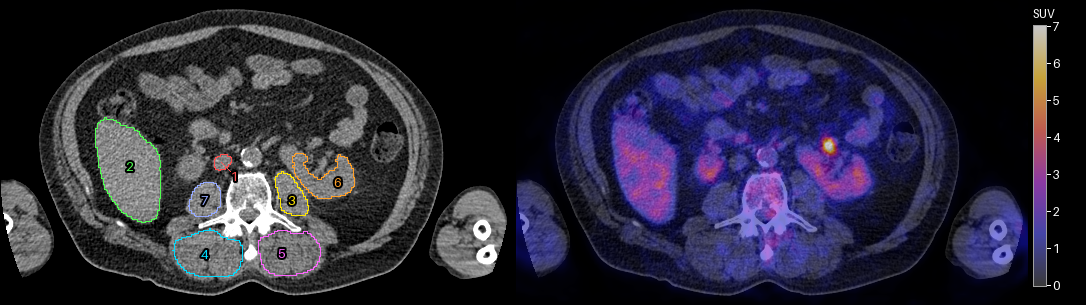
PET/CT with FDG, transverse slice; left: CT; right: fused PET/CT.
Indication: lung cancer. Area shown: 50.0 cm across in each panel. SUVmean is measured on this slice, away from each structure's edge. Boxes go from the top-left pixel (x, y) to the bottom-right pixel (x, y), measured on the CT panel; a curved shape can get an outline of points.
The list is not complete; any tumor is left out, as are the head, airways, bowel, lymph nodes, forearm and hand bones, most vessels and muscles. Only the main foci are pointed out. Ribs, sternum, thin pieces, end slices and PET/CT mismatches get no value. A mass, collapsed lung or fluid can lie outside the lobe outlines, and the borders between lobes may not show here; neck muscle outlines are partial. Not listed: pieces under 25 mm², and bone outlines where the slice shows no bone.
Abdomen.
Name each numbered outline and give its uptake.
1: IVC, mean SUV 1.1
2: liver, mean SUV 2.4
3: left psoas muscle, mean SUV 1.0
4: right paraspinal muscles, mean SUV 0.8
5: left paraspinal muscles, mean SUV 1.0
6: left kidney, mean SUV 2.9
7: right psoas muscle, mean SUV 0.9
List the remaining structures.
Right kidney: (181, 156) to (193, 164)
Aorta: (241, 147) to (262, 166); mean SUV 1.8
Vertebrae (parts of two levels): outline (255, 173) (263, 174) (267, 180) (271, 209) (299, 230) (291, 230) (279, 221) (269, 222) (267, 230) (262, 224) (255, 224) (250, 232) (242, 222) (238, 222) (228, 235) (224, 233) (226, 225) (223, 222) (198, 227) (228, 210) (226, 197) (235, 176) and (258, 225) to (265, 233) and (232, 227) to (240, 233) and (244, 245) to (256, 258); mean SUV 2.2
Increased uptake in or close to the left kidney lies at (307, 138) to (319, 154); peak above the display maximum of SUV 7.